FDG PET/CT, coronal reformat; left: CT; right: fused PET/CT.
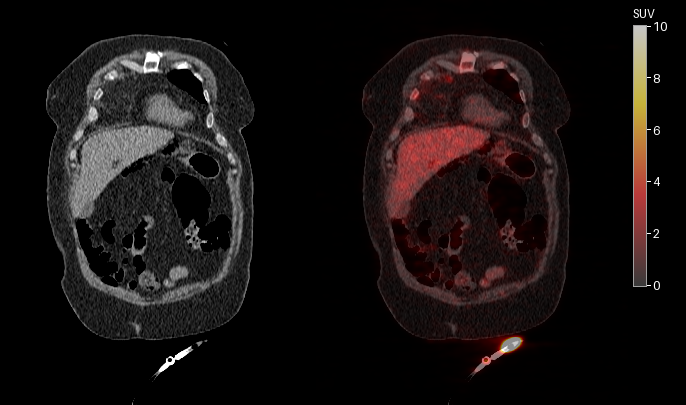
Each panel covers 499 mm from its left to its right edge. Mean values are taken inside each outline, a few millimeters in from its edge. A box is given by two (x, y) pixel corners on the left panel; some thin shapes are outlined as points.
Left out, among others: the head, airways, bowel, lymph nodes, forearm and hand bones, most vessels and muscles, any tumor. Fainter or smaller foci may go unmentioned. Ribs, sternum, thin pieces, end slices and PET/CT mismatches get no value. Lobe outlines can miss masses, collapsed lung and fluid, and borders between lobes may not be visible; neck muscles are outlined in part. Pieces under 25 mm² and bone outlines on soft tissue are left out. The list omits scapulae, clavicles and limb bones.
The plane lies in the front part of the trunk.
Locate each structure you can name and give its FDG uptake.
[{"structure": "gallbladder", "location": "(80, 201)-(93, 216)"}, {"structure": "liver", "location": "(70, 126)-(173, 216)", "uptake": "SUVmean 2.5"}, {"structure": "left upper lobe", "location": "(168, 69)-(205, 102)", "uptake": "SUVmean 0.4, well below the liver"}, {"structure": "stomach", "location": "(185, 154)-(219, 177)", "uptake": "SUVmean 0.5, well below the liver"}, {"structure": "right ventricle", "location": "(146, 92)-(187, 126)", "uptake": "SUVmean 1.1, below the liver"}, {"structure": "sternum", "location": "(143, 52)-(159, 72)"}, {"structure": "right ribs", "location": "(105, 73)-(113, 78) and (94, 88)-(101, 98) and (89, 109)-(93, 117)"}, {"structure": "left ribs", "location": "(178, 62)-(189, 68) and (194, 73)-(201, 80) and (204, 90)-(208, 102) and (207, 114)-(212, 126)"}]
There is also increased uptake at (183, 337)-(205, 351) (peak above SUV 10, the top of the scale).